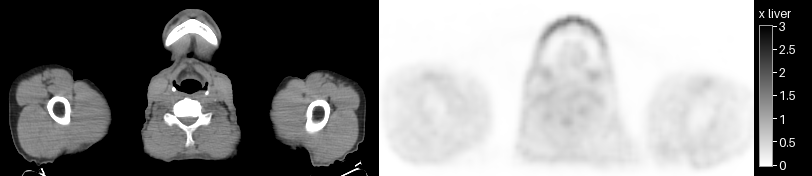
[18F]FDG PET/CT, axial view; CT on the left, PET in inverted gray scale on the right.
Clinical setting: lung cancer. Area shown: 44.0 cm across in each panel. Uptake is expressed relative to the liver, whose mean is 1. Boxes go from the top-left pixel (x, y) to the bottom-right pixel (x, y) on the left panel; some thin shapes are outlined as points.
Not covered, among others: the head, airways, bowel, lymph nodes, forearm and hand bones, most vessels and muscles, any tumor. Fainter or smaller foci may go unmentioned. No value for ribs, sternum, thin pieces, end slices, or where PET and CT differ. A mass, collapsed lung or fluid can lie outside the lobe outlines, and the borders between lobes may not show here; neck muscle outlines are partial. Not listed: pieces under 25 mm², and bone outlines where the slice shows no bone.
Level of the middle cervical spine.
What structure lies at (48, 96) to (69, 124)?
Right humerus, mean uptake 0.2 times the liver's.
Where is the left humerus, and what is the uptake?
At (307, 99) to (329, 131); mean uptake 0.2 times the liver's.
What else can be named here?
Right deep back muscles (part): (167, 136) to (179, 145)
Cervical vertebrae (parts of two levels): (176, 99) to (197, 114) and outline (198, 104) (202, 115) (211, 115) (207, 124) (200, 124) (192, 131) (193, 143) (186, 145) (187, 133) (177, 124) (169, 124) (164, 115) (167, 113) (174, 116) (176, 105) (185, 114) (175, 115) (176, 119) (185, 126) (191, 126) (199, 116) (188, 114)
Left deep back muscles (part): (196, 131) to (210, 146)
Focal uptake at the level of the middle of the neck, over 4 cm in front of the spine, near the midline, at (171, 19) to (204, 30): peak uptake 1.7 times the liver's mean.